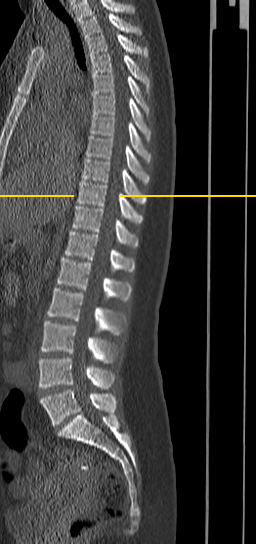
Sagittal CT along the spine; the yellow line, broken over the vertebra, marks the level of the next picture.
The line crosses the T10 vertebral body.
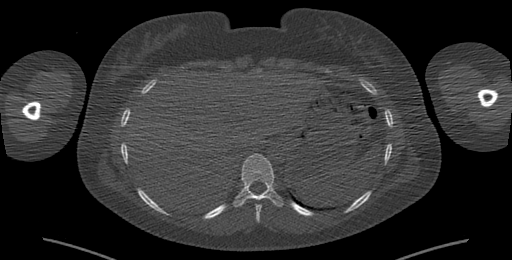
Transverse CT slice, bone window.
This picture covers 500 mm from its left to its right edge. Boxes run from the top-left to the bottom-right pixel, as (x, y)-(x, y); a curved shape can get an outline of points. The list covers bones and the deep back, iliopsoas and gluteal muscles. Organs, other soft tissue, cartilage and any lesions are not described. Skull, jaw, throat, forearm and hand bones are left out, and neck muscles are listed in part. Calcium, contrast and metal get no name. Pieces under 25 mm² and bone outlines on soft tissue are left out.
Anatomy:
Part of T9: (255, 204)-(260, 220)
T10 vertebra: (234, 153)-(282, 206)
Left 6th rib: (360, 79)-(376, 94)
Left 7th rib: (385, 110)-(393, 126)
Left 8th rib: (385, 144)-(391, 164)
Left 9th rib: (345, 192)-(370, 212)
Left 10th rib: (288, 201)-(313, 215)
Right 6th rib: (141, 79)-(156, 92)
Right 7th rib: (121, 109)-(130, 126)
Right 8th rib: (121, 142)-(126, 163)
Right 9th rib: (138, 189)-(168, 214)
Right 10th rib: (204, 184)-(241, 218)
Left humerus: (477, 89)-(498, 107)
Right humerus: (22, 101)-(41, 120)
Left deep back muscles: (261, 204)-(308, 231)
Right deep back muscles: (212, 204)-(254, 231)